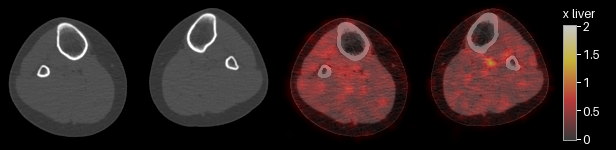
PET/CT with FDG, axial slice (bone window); left: CT; right: fused PET/CT.
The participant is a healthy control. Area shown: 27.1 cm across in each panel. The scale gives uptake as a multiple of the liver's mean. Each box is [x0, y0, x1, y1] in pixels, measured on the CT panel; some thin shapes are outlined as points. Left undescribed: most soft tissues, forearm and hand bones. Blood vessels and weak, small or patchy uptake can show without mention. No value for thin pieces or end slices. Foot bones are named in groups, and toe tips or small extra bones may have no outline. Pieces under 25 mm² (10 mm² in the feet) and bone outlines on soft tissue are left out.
The slice passes through the lower legs.
| Structure | Location | Uptake |
|---|---|---|
| left fibula | [225, 55, 238, 70] | - |
| right fibula | [37, 65, 49, 77] | - |
| left tibia | [186, 12, 217, 53] | mean uptake 0.1 times the liver's |
| right tibia | [56, 22, 88, 61] | mean uptake 0.1 times the liver's |